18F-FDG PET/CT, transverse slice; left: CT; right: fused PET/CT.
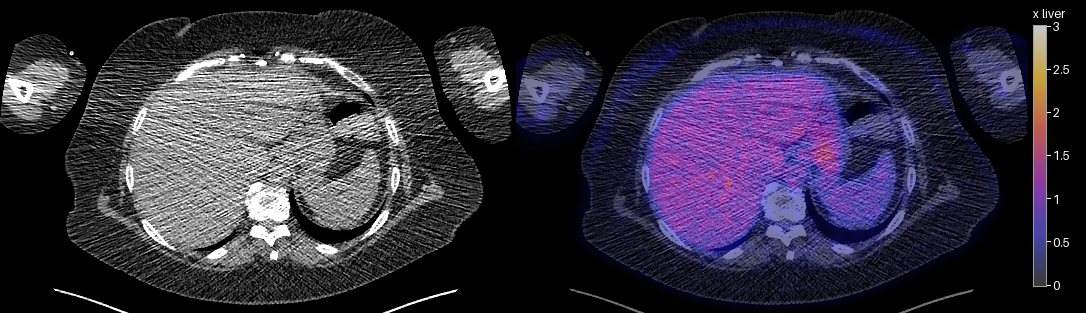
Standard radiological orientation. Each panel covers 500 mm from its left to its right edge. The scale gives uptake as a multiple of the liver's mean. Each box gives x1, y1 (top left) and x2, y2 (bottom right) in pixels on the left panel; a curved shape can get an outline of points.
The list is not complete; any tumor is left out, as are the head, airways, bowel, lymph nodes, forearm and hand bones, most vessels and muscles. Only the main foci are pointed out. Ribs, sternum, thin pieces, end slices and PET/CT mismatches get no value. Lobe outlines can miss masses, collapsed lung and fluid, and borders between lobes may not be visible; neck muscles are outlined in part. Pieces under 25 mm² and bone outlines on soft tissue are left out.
Lower chest and upper abdomen.
Outlined structures:
- Liver: x1=132 y1=69 x2=318 y2=246; mean uptake on this slice 1.1 times the whole liver's mean
- Left lower lobe: outline 292,190 300,211 328,229 355,229 380,212 369,228 354,238 324,243 308,234 299,223 290,204
- Right lower lobe: x1=202 y1=236 x2=229 y2=249
- Left upper lobe: x1=364 y1=93 x2=370 y2=100
- Spleen: x1=299 y1=152 x2=380 y2=228; mean uptake 0.8 times the liver's
- Stomach: x1=279 y1=95 x2=335 y2=172; mean uptake 1.1 times the liver's
- Aorta: x1=269 y1=164 x2=292 y2=185; mean uptake 0.9 times the liver's
- Inferior vena cava: x1=245 y1=169 x2=251 y2=174
- Left deep back muscles: x1=277 y1=239 x2=317 y2=263; mean uptake 0.3 times the liver's
- Right deep back muscles: x1=224 y1=239 x2=268 y2=264; mean uptake 0.3 times the liver's
- Left humerus: x1=483 y1=69 x2=505 y2=91; mean uptake 0.2 times the liver's
- Right humerus: x1=8 y1=78 x2=33 y2=102; mean uptake 0.3 times the liver's
- Vertebrae (parts of three levels): x1=249 y1=192 x2=288 y2=220 and x1=253 y1=226 x2=263 y2=229 and x1=251 y1=229 x2=288 y2=245 and x1=271 y1=251 x2=276 y2=258
- Right ribs: x1=174 y1=67 x2=194 y2=81 and x1=134 y1=108 x2=145 y2=133 and x1=126 y1=167 x2=133 y2=190 and x1=143 y1=221 x2=174 y2=249 and x1=209 y1=248 x2=227 y2=258
- Left ribs: x1=334 y1=64 x2=371 y2=90 and x1=386 y1=117 x2=397 y2=143 and x1=391 y1=168 x2=399 y2=192 and x1=363 y1=211 x2=387 y2=238 and x1=315 y1=245 x2=336 y2=252